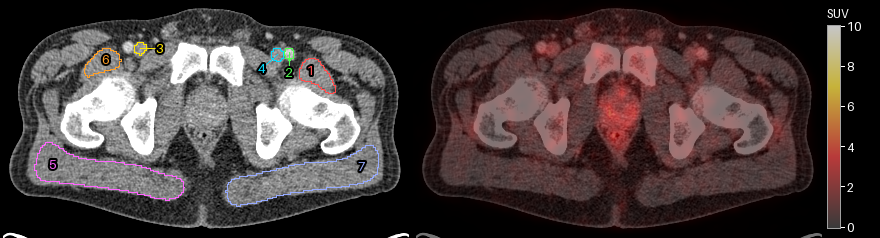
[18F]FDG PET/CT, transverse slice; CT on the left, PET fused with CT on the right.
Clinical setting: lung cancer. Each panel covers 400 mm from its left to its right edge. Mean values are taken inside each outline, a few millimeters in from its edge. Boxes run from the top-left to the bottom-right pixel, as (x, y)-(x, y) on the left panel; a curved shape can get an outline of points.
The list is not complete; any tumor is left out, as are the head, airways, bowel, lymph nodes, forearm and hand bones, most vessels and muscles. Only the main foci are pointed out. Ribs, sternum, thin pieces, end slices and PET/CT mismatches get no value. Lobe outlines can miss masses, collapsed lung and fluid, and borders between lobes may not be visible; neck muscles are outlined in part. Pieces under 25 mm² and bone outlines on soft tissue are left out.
Pelvic level.
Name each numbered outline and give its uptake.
1: left iliopsoas, SUVmean 0.9
2: left femoral artery
3: right femoral vein
4: left femoral vein
5: right gluteus maximus, SUVmean 0.7
6: right iliopsoas, SUVmean 0.8
7: left gluteus maximus, SUVmean 0.6
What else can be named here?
Right femoral artery: (124, 42)-(132, 52)
Left ischium: (256, 104)-(290, 158); SUVmean 1.2
Left pubic bone: (210, 47)-(243, 86); SUVmean 2.1
Right ischium: (122, 98)-(156, 153); SUVmean 1.3
Right pubic bone: (171, 42)-(206, 83); SUVmean 1.9
Left femur: (279, 84)-(359, 153); SUVmean 0.6
Right femur: (61, 75)-(134, 147); SUVmean 0.6